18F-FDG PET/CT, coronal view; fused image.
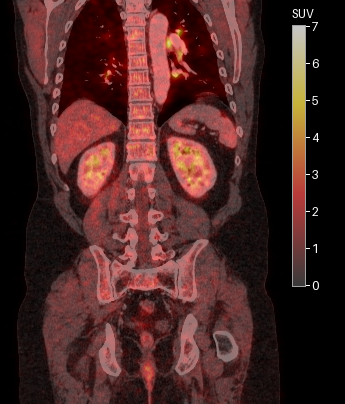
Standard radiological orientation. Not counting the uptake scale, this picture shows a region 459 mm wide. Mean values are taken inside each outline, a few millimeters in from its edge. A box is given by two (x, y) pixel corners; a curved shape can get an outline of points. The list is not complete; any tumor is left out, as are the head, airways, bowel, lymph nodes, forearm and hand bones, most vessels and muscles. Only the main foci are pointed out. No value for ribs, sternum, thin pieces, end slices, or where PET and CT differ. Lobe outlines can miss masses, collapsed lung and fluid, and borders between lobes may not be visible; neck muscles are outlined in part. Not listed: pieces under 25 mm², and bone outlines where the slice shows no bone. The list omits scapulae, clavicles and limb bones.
The plane lies in the back part of the trunk.
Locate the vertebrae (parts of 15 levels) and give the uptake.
At (125, 0)-(145, 11) and (125, 13)-(145, 24) and (126, 27)-(144, 39) and (127, 40)-(145, 53) and (128, 55)-(147, 68) and (128, 70)-(149, 83) and (128, 86)-(150, 100) and (128, 103)-(152, 118) and (127, 121)-(155, 138) and (126, 142)-(157, 160) and (129, 163)-(153, 181) and (127, 189)-(134, 199) and (148, 189)-(155, 197) and (119, 210)-(136, 225) and (148, 210)-(163, 222) and (121, 228)-(136, 247) and (149, 228)-(168, 243) and (112, 233)-(117, 237) and (151, 244)-(174, 259) and (119, 245)-(136, 260); SUVmean about 2.3.
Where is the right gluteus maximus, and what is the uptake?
At (45, 271)-(83, 403); SUVmean about 0.8.
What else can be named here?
Liver: (55, 99)-(120, 173); SUVmean about 2.0
Right hip bone: (90, 245)-(113, 302) and (99, 324)-(120, 375); SUVmean about 1.5
Right kidney: (76, 142)-(114, 195); SUVmean about 2.9
Left psoas: (156, 164)-(171, 207); SUVmean about 0.9
Portal and splenic vein: (210, 131)-(215, 134)
Spleen: (169, 103)-(236, 147); SUVmean about 1.4
Left gluteus medius: (197, 246)-(236, 327); SUVmean about 0.9
Aorta: (149, 13)-(169, 103); SUVmean about 1.9
Right psoas: (116, 166)-(125, 209); SUVmean about 1.5
Right lower lobe: (59, 38)-(126, 122); SUVmean about 0.9
Sacrum: (111, 260)-(177, 299); SUVmean about 1.4
Left ribs: (145, 0)-(149, 5) and (146, 11)-(148, 15) and (203, 14)-(210, 25) and (211, 33)-(216, 43) and (217, 49)-(222, 58) and (219, 68)-(225, 75) and (225, 83)-(232, 93) and (230, 101)-(234, 112) and (236, 126)-(241, 136) and (235, 156)-(239, 164)
Right gluteus medius: (76, 249)-(96, 297); SUVmean about 1.1
Left upper lobe: (151, 0)-(216, 69); SUVmean about 0.9
Left gluteus maximus: (229, 281)-(248, 339) and (217, 378)-(234, 403); SUVmean about 0.8
Left lower lobe: (158, 61)-(226, 125); SUVmean about 0.9
Right upper lobe: (65, 0)-(122, 60); SUVmean about 1.0
Left kidney: (167, 136)-(216, 196); SUVmean about 2.9
Pulmonary artery: (170, 34)-(177, 42)
Right ribs: (74, 0)-(84, 8) and (116, 0)-(122, 4) and (120, 11)-(124, 18) and (65, 21)-(71, 32) and (60, 40)-(65, 48) and (57, 56)-(63, 65) and (56, 73)-(61, 82) and (53, 88)-(59, 97) and (52, 103)-(58, 112) and (50, 124)-(55, 134) and (52, 154)-(55, 162) and (64, 184)-(68, 190)
Left hip bone: (177, 240)-(207, 300) and (175, 315)-(197, 374); SUVmean about 1.3
On PET there is increased uptake at (173, 143)-(179, 153), (178, 162)-(186, 168) and (184, 148)-(188, 151), in or next to the left kidney (highest among them: peak SUV 4.7 in this picture). On PET there is increased uptake at (93, 159)-(97, 163), in or next to the right kidney (peak SUV 4.4 in this picture).
Focal uptake in the chest, left of the midline, next to the aorta and the pulmonary artery, at (166, 39)-(172, 49): peak SUV 5.7 in this picture. A focus of increased uptake lies in the chest, left of the midline, next to the left upper lobe and the pulmonary artery, at (176, 27)-(183, 35); peak SUV 4.7 in this picture. There is a focus of increased uptake in the chest, left of the midline, next to the left lower lobe and the aorta (peak SUV 4.2 in this picture), at (172, 71)-(185, 78). A focus of increased uptake lies in the chest, left of the midline, next to the left upper lobe, at (175, 42)-(184, 61); peak SUV 4.1 in this picture. Focal uptake in the right lung field, in or next to the right lower lobe, at (104, 70)-(110, 78): peak SUV 3.4 in this picture.